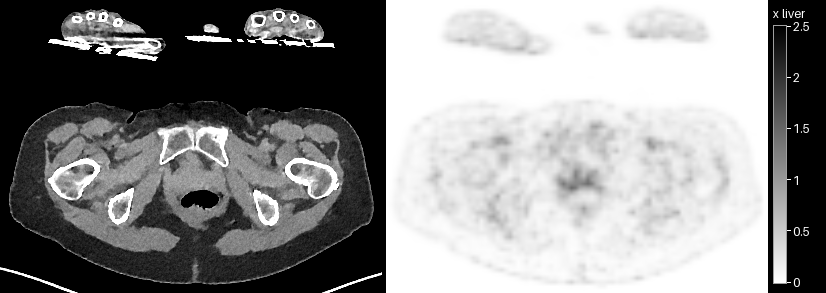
FDG PET/CT, axial slice; left: CT; right: PET, darker meaning more uptake.
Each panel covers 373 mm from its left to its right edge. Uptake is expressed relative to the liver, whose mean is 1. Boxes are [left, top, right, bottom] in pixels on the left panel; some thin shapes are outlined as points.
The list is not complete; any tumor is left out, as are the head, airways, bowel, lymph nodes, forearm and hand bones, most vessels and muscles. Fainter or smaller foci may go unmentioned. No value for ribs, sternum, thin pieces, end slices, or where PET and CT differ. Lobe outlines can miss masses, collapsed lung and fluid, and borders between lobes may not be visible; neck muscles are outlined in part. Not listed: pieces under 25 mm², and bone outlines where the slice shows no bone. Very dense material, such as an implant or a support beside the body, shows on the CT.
Pelvic level.
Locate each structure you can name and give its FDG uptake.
The urinary bladder is at [183, 159, 198, 164]. Left gluteus maximus outline 321,203 328,204 324,216 311,228 286,242 243,253 222,253 221,240 225,235 274,229 296,213: mean uptake 0.2 times the liver's. The right gluteus maximus is at outline 59,201 86,210 119,229 164,232 172,238 172,245 166,249 130,249 107,242 65,219 59,211, mean uptake 0.2 times the liver's. The left iliopsoas is at [278, 144, 294, 160]. Right iliopsoas: [90, 146, 103, 159]. Left pubic bone, [196, 126, 227, 167], mean uptake 0.6 times the liver's. Left ischium, [252, 191, 278, 225], mean uptake 0.4 times the liver's. Right pubic bone [159, 126, 193, 165]: mean uptake 0.5 times the liver's. Right ischium [108, 189, 132, 224]: mean uptake 0.3 times the liver's. Left femur, [285, 157, 337, 198], mean uptake 0.2 times the liver's. Right femur, [50, 157, 99, 199], mean uptake 0.3 times the liver's.